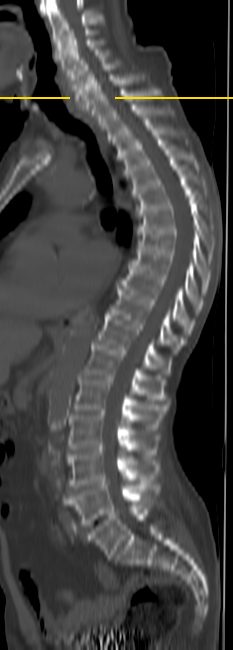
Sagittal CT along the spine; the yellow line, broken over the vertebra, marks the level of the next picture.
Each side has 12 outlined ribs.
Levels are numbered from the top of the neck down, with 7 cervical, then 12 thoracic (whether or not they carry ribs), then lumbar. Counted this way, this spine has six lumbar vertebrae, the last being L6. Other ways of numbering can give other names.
The line crosses the C7 vertebral body.
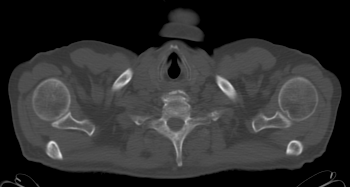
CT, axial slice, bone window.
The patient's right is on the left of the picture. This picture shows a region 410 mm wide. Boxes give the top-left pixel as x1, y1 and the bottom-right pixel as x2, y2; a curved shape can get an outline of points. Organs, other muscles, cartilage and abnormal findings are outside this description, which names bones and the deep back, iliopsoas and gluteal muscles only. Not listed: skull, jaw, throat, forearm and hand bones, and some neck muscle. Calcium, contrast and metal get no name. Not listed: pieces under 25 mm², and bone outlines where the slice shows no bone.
On this slice:
C7 vertebra: x1=162 y1=91 x2=190 y2=114
Part of T1: outline 163,113 188,113 191,118 207,115 210,121 208,124 197,124 184,137 180,147 180,165 176,161 173,142 154,128 143,125 146,120 159,119
Left clavicle: x1=217 y1=77 x2=236 y2=100
Right clavicle: x1=112 y1=69 x2=132 y2=90
Left humerus: x1=278 y1=77 x2=317 y2=122
Right humerus: x1=32 y1=78 x2=70 y2=122
Left scapula: x1=251 y1=110 x2=293 y2=131 and x1=286 y1=140 x2=303 y2=154
Right scapula: x1=50 y1=111 x2=94 y2=135 and x1=46 y1=141 x2=62 y2=159
Left deep back muscles: x1=184 y1=132 x2=206 y2=158
Right deep back muscles: x1=146 y1=134 x2=170 y2=158
Right rib: x1=132 y1=116 x2=148 y2=124
Left rib: x1=210 y1=111 x2=220 y2=119